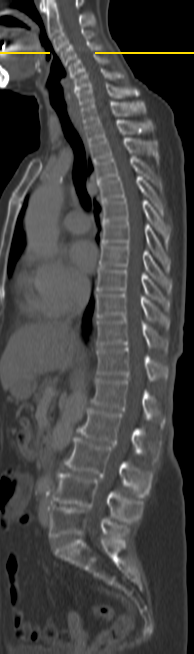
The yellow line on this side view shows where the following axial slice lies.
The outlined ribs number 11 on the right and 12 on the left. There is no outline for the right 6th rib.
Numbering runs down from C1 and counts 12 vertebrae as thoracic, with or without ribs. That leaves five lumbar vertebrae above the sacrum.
The slice is at C4.
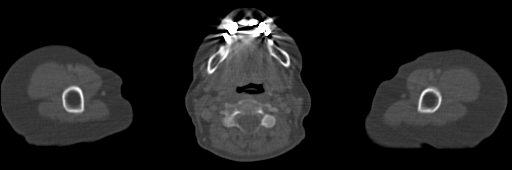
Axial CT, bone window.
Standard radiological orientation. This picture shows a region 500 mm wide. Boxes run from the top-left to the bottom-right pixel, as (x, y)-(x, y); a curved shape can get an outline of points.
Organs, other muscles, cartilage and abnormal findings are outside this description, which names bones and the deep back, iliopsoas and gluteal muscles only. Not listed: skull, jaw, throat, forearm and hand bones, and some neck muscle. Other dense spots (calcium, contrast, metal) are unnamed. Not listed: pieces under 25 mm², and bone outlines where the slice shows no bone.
On this slice:
- C4 vertebra: (221, 99)-(277, 127)
- Part of C5: (264, 116)-(274, 127)
- Left humerus: (417, 86)-(442, 113)
- Right humerus: (62, 84)-(84, 114)